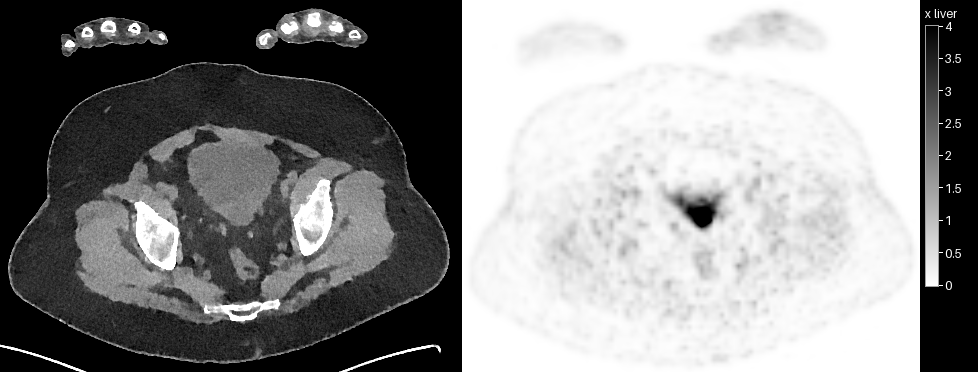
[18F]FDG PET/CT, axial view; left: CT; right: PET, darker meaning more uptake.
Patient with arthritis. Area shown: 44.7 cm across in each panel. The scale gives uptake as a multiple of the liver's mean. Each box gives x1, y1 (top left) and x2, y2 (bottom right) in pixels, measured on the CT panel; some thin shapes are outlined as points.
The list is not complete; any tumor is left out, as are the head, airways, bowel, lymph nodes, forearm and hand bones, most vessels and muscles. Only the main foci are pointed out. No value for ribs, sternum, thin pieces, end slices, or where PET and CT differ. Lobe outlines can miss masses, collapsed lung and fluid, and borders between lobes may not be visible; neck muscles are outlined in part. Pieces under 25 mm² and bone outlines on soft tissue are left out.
Pelvis.
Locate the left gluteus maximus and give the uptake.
Outline 385,243 381,259 367,270 323,291 301,307 285,308 289,300 318,277; about 0.4 x liver.
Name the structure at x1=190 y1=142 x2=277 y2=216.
Bladder, peak above the display maximum of 4 x liver.
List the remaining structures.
Left iliopsoas muscle: x1=289 y1=162 x2=339 y2=208; about 0.4 x liver
Right iliopsoas muscle: x1=123 y1=183 x2=171 y2=219; about 0.5 x liver
Right gluteus maximus: outline 84,272 108,275 126,285 184,300 196,306 202,312 202,318 192,321 173,311 112,298 89,287 84,282; about 0.3 x liver
Left gluteus medius: x1=317 y1=180 x2=388 y2=267; about 0.5 x liver
Sacrum: x1=204 y1=303 x2=258 y2=321 and x1=261 y1=300 x2=278 y2=310; about 0.3 x liver
Right iliac bone and acetabulum: x1=135 y1=204 x2=178 y2=270; about 0.5 x liver
Left gluteus minimus: x1=329 y1=180 x2=348 y2=239; about 0.5 x liver
Left external iliac or femoral vein: x1=280 y1=180 x2=290 y2=196
Right external iliac or femoral vein: x1=166 y1=186 x2=177 y2=199
Right external iliac or femoral artery: x1=157 y1=182 x2=167 y2=191
Right gluteus minimus: outline 115,209 123,212 128,228 147,261 138,257 118,233 112,221; about 0.3 x liver
Left external iliac or femoral artery: x1=288 y1=171 x2=297 y2=182
Right gluteus medius: x1=78 y1=217 x2=154 y2=284; about 0.6 x liver
Left iliac bone and acetabulum: x1=293 y1=179 x2=332 y2=255; about 0.6 x liver
On PET there is increased uptake at x1=212 y1=195 x2=256 y2=228, in or next to the bladder (peak above the display maximum of 4 x liver).